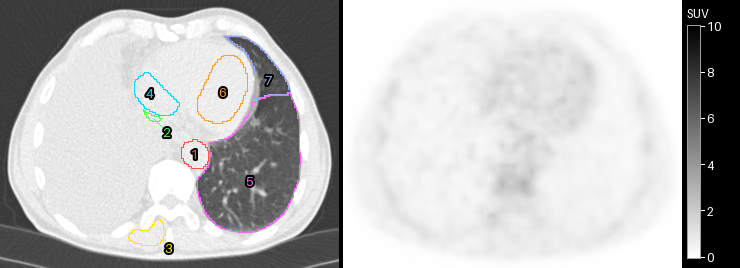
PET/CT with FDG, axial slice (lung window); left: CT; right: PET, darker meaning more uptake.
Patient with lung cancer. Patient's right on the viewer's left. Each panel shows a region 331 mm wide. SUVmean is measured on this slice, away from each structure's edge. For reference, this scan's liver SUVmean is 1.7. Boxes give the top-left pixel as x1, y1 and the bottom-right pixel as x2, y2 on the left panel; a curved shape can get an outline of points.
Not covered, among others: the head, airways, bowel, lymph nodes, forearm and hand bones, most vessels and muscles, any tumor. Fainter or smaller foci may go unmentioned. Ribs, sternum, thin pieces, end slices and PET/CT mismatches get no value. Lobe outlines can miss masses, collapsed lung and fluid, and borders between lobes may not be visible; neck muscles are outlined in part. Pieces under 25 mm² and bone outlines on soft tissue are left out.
Chest.
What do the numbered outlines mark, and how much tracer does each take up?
1: aorta, mean SUV 1.2, below the liver
2: IVC
3: right paraspinal muscles, mean SUV 0.8
4: right atrium, mean SUV 1.3, below the liver
5: lower lobe of the left lung, mean SUV 0.5, well below the liver
6: left ventricle, mean SUV 1.3, below the liver
7: upper lobe of the left lung, mean SUV 0.3, well below the liver
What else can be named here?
Heart muscle: outline 221,47 234,47 247,56 254,72 254,94 250,109 239,126 230,134 214,135 195,123 186,109 184,98 201,62; mean SUV 1.2, below the liver
Right ventricle: x1=148 y1=41 x2=222 y2=101; mean SUV 1.2, below the liver
Left paraspinal muscles: x1=174 y1=221 x2=217 y2=248; mean SUV 0.8
Sternum: x1=158 y1=26 x2=178 y2=40
Vertebrae (parts of two levels): x1=149 y1=161 x2=194 y2=200 and x1=141 y1=206 x2=199 y2=229 and x1=166 y1=229 x2=173 y2=245; mean SUV 2.0
Right ribs: x1=41 y1=78 x2=54 y2=101 and x1=34 y1=122 x2=42 y2=146 and x1=35 y1=167 x2=43 y2=186 and x1=55 y1=215 x2=83 y2=235 and x1=112 y1=222 x2=133 y2=237
Left ribs: x1=291 y1=82 x2=302 y2=109 and x1=300 y1=132 x2=307 y2=157 and x1=294 y1=179 x2=305 y2=201 and x1=205 y1=222 x2=222 y2=235 and x1=243 y1=226 x2=277 y2=243